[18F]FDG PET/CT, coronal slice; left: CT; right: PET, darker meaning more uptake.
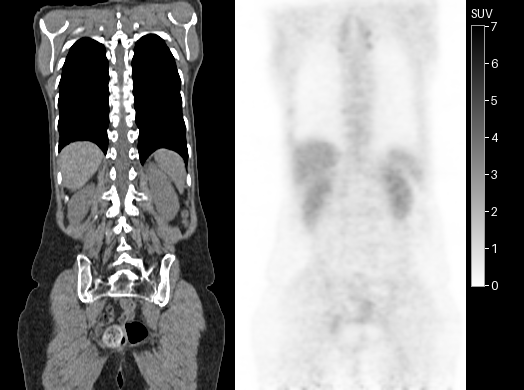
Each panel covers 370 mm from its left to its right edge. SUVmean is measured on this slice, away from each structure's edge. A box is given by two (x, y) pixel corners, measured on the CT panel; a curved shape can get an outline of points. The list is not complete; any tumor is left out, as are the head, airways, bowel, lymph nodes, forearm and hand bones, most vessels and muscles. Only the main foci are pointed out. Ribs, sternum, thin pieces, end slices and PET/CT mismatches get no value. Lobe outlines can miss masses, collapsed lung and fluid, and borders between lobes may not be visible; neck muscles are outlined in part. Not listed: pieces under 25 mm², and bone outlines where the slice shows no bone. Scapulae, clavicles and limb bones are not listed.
The plane lies in the back part of the trunk.
[{"structure": "left kidney", "location": "(152, 171)-(177, 213)", "uptake": "SUVmean 2.4, similar to the liver"}, {"structure": "right kidney", "location": "(67, 195)-(87, 218)"}, {"structure": "liver", "location": "(60, 141)-(102, 190)", "uptake": "SUVmean 2.2"}, {"structure": "left lower lobe", "location": "(132, 51)-(187, 162)", "uptake": "SUVmean 0.4, well below the liver"}, {"structure": "right lower lobe", "location": "(58, 56)-(107, 153)", "uptake": "SUVmean 0.4, well below the liver"}, {"structure": "left upper lobe", "location": "(135, 34)-(173, 59)", "uptake": "SUVmean 0.4, well below the liver"}, {"structure": "right upper lobe", "location": "(65, 37)-(104, 61)", "uptake": "SUVmean 0.4, well below the liver"}, {"structure": "spleen", "location": "(154, 148)-(184, 190)", "uptake": "SUVmean 1.6, below the liver"}, {"structure": "left deep back muscles", "location": "(130, 210)-(158, 256) and (122, 11)-(137, 33)", "uptake": "SUVmean 0.9"}, {"structure": "right deep back muscles", "location": "(84, 219)-(116, 273) and (98, 13)-(115, 36)", "uptake": "SUVmean 0.8"}, {"structure": "left gluteus maximus", "location": "(138, 281)-(201, 389)", "uptake": "SUVmean 0.7"}, {"structure": "right gluteus maximus", "location": "(46, 268)-(100, 389)", "uptake": "SUVmean 0.7"}, {"structure": "left gluteus medius", "location": "(171, 261)-(182, 293)", "uptake": "SUVmean 0.7"}, {"structure": "right gluteus medius", "location": "(73, 262)-(76, 276)"}, {"structure": "left hip bone", "location": "(154, 253)-(174, 305)", "uptake": "SUVmean 0.9"}, {"structure": "right hip bone", "location": "(76, 253)-(90, 301)", "uptake": "SUVmean 0.9"}, {"structure": "sacrum", "location": "(88, 266)-(156, 301)", "uptake": "SUVmean 0.9"}, {"structure": "vertebrae (parts of 16 levels)", "location": "(116, 13)-(118, 18) and (116, 21)-(119, 27) and (133, 22)-(137, 29) and (100, 26)-(101, 31) and (111, 30)-(126, 40) and (121, 39)-(131, 48) and (104, 41)-(115, 50) and (111, 51)-(114, 63) and (124, 51)-(127, 68) and (111, 71)-(117, 83) and (123, 71)-(129, 83) and (111, 86)-(118, 98) and (123, 86)-(131, 98) and (112, 101)-(119, 113) and (123, 101)-(131, 113) and (113, 116)-(118, 126) and (125, 116)-(131, 126) and (111, 131)-(117, 141) and (127, 131)-(134, 141) and (110, 148)-(115, 158) and (129, 148)-(134, 158) and (109, 167)-(115, 179) and (129, 169)-(136, 179) and outline (130, 184) (134, 187) (135, 191) (143, 193) (145, 198) (141, 200) (137, 200) (136, 198) (131, 199) (131, 213) (129, 215) (126, 211) (124, 201) and (102, 186)-(118, 215) and (106, 206)-(111, 216) and (132, 206)-(138, 215) and (113, 216)-(131, 233) and (116, 236)-(129, 250) and outline (123, 253) (126, 253) (130, 259) (140, 259) (138, 267) (134, 263) (124, 260) (120, 261) (119, 263) (114, 263) (109, 267) (109, 264) (117, 261) (119, 255) (122, 255)", "uptake": "SUVmean 1.2"}, {"structure": "right ribs", "location": "(75, 28)-(82, 33) and (93, 37)-(105, 42) and (62, 39)-(75, 51) and (106, 51)-(110, 59) and (58, 58)-(64, 68) and (108, 67)-(111, 76) and (55, 77)-(59, 89) and (108, 81)-(111, 91) and (55, 94)-(58, 108) and (108, 97)-(111, 106) and (109, 112)-(111, 121) and (55, 116)-(58, 128) and (107, 131)-(111, 138) and (55, 142)-(57, 155) and (106, 150)-(109, 156) and (58, 172)-(59, 183) and (65, 197)-(67, 200)"}, {"structure": "left ribs", "location": "(131, 32)-(145, 42) and (154, 32)-(170, 40) and (171, 49)-(178, 59) and (128, 51)-(132, 59) and (128, 66)-(131, 74) and (178, 69)-(182, 83) and (129, 79)-(131, 89) and (181, 92)-(182, 98) and (131, 96)-(132, 104) and (183, 101)-(184, 106) and (132, 109)-(134, 119) and (183, 116)-(187, 128) and (133, 129)-(137, 138) and (187, 142)-(190, 156) and (135, 150)-(138, 156) and (187, 174)-(189, 185)"}]